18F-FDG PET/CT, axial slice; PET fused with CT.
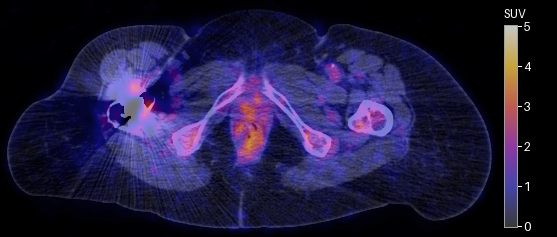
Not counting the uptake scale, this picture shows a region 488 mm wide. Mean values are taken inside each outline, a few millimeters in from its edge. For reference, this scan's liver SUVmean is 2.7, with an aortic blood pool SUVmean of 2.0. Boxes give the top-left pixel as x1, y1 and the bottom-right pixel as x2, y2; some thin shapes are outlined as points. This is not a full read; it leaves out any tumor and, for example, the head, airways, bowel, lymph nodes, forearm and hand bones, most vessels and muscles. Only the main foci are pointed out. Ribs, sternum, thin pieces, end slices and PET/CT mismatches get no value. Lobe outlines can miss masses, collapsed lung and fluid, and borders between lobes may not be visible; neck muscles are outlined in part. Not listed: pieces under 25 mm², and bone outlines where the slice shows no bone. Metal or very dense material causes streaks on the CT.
Pelvis.
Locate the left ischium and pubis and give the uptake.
Outline 264,75 308,127 329,136 326,154 319,157 307,151 301,133 259,89; mean SUV 1.7.
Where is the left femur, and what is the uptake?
At x1=349 y1=100 x2=392 y2=136; mean SUV 1.7.
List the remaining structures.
Right pelvic bone: outline 241,75 244,78 243,91 210,116 201,132 198,148 187,155 177,154 171,139 173,133 203,120 217,96 230,89; mean SUV 1.9
Left gluteus maximus: x1=284 y1=143 x2=398 y2=189; mean SUV 0.7
Right femur: x1=113 y1=86 x2=152 y2=132; mean SUV 0.9
Right gluteus maximus: x1=114 y1=141 x2=209 y2=189; mean SUV 0.8